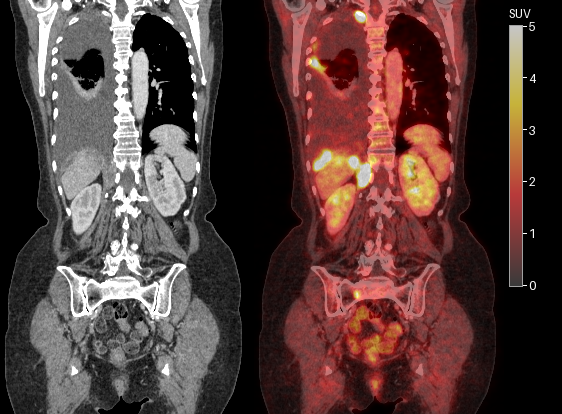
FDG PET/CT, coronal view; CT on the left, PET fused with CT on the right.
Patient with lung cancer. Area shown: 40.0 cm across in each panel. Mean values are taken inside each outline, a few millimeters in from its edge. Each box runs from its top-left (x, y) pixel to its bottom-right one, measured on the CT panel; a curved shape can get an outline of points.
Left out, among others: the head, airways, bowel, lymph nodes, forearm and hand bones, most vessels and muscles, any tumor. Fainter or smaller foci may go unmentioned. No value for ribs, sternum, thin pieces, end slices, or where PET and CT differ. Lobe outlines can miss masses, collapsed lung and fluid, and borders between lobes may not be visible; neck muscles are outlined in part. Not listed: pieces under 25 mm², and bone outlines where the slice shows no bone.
The plane lies in the back part of the trunk.
Structures:
Left kidney: (145, 154) to (184, 214); mean SUV 3.0, above the liver
Right kidney: (70, 183) to (100, 233); mean SUV 2.9, above the liver
Liver: (62, 150) to (99, 198); mean SUV 2.4
Lower lobe of the left lung: (141, 59) to (196, 152); mean SUV 0.6, well below the liver
Upper lobe of the left lung: (132, 13) to (189, 63); mean SUV 0.5, well below the liver
Upper lobe of the right lung: (70, 47) to (106, 73); mean SUV 1.0, below the liver
Spleen: (149, 125) to (195, 181); mean SUV 2.3, similar to the liver
Aorta: (131, 51) to (148, 117); mean SUV 1.9, below the liver
Left paraspinal muscles: (129, 206) to (158, 254); mean SUV 1.0
Right paraspinal muscles: (93, 204) to (120, 261); mean SUV 0.9
Left gluteus maximus: (162, 297) to (217, 413); mean SUV 0.9
Right gluteus maximus: (30, 299) to (88, 413); mean SUV 0.9
Left gluteus medius: (171, 271) to (191, 321); mean SUV 0.9
Right gluteus medius: (49, 271) to (69, 315); mean SUV 0.9
Left iliac bone: outline (173, 264) (183, 264) (184, 267) (173, 277) (170, 284) (168, 314) (165, 316) (152, 314) (157, 304) (159, 279) (170, 271); mean SUV 1.2
Left ischium: (161, 363) to (168, 374)
Right iliac bone: (57, 265) to (88, 316); mean SUV 1.5
Right ischium: (72, 367) to (76, 373)
Sacrum: (84, 278) to (158, 313); mean SUV 1.4
Left humerus: (182, 0) to (198, 3)
Right humerus: (28, 0) to (51, 12); mean SUV 0.4
Left scapula: outline (179, 0) (188, 4) (197, 3) (196, 15) (198, 24) (199, 55) (203, 70) (204, 83) (202, 83) (201, 81) (202, 69) (195, 43) (191, 34) (190, 25) (187, 17) (182, 10) (182, 7) (180, 6) and (164, 0) to (169, 2); mean SUV 1.1
Right scapula: outline (62, 0) (70, 0) (70, 8) (69, 10) (64, 10) (59, 7) (48, 29) (43, 72) (44, 93) (40, 95) (38, 74) (39, 22) (37, 13) (48, 9) (52, 1) (56, 1) (59, 6); mean SUV 1.0
Vertebrae (parts of 17 levels): (98, 0) to (114, 8) and (126, 0) to (144, 8) and (112, 9) to (133, 25) and (112, 27) to (130, 38) and (113, 41) to (131, 53) and (113, 52) to (130, 65) and (114, 66) to (126, 77) and (115, 77) to (126, 90) and (114, 90) to (129, 103) and (114, 104) to (133, 118) and (113, 118) to (137, 134) and (113, 135) to (139, 149) and (113, 152) to (139, 168) and (115, 174) to (118, 182) and (135, 174) to (137, 182) and (112, 187) to (119, 199) and (132, 189) to (148, 199) and (118, 198) to (134, 216) and (135, 208) to (137, 216) and (123, 217) to (127, 228) and (122, 232) to (126, 246) and (112, 242) to (118, 254) and (132, 245) to (135, 248) and (106, 249) to (137, 265) and (127, 257) to (151, 276) and (100, 258) to (117, 274); mean SUV 2.2
Right ribs: (102, 11) to (109, 15) and (69, 17) to (78, 23) and (56, 37) to (61, 41) and (52, 47) to (56, 53) and (51, 58) to (56, 65) and (51, 73) to (56, 79) and (52, 91) to (56, 98) and (53, 108) to (56, 118) and (51, 134) to (54, 143) and (52, 160) to (55, 169) and (58, 185) to (61, 193) and (66, 208) to (69, 214)
Left ribs: (145, 0) to (150, 5) and (137, 11) to (143, 14) and (162, 16) to (172, 23) and (131, 25) to (133, 28) and (180, 32) to (184, 36) and (185, 42) to (189, 46) and (188, 56) to (192, 64) and (191, 73) to (194, 81) and (192, 92) to (196, 98) and (193, 111) to (196, 120) and (194, 133) to (197, 141) and (196, 162) to (198, 171) and (193, 187) to (196, 195) and (184, 210) to (187, 214)
Increased uptake in or close to the left kidney lies at (152, 157) to (159, 176) and (155, 187) to (164, 193); brightest of these: peak above the display maximum of SUV 5. Increased uptake in or close to the right kidney lies at (79, 195) to (83, 203); SUV up to 4.4 here.
A focus of increased uptake lies in the lower neck or upper chest, right of the midline, next to the spine, at (101, 11) to (111, 21); peak above the display maximum of SUV 5. A focus of increased uptake lies in the chest, right of the midline, next to a right rib, at (56, 57) to (68, 70); peak above the display maximum of SUV 5.
There is also increased uptake at (93, 156) to (116, 186) and (60, 150) to (76, 169) (highest among them: peak above the display maximum of SUV 5).